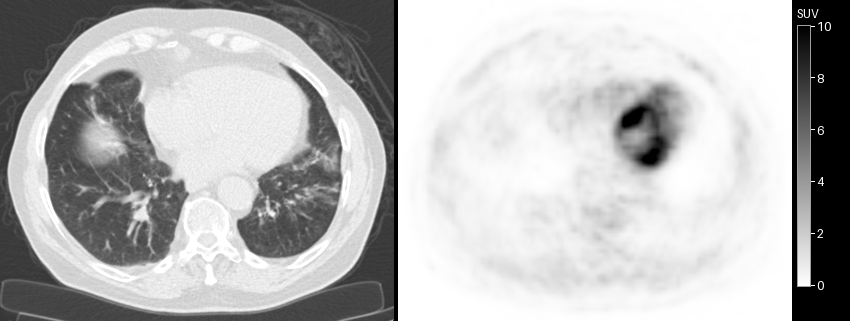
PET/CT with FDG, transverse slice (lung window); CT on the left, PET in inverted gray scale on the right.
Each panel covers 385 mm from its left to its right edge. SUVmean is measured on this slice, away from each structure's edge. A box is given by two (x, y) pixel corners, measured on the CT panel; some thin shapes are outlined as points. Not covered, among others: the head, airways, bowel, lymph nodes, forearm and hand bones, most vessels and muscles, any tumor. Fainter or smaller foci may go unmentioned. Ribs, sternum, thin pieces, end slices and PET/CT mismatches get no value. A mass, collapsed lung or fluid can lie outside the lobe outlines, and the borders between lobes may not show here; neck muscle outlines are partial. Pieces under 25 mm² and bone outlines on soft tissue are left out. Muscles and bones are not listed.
Chest.
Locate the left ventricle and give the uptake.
At (217, 87)-(292, 159); mean SUV 5.6.
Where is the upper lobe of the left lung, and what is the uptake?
Outline (282, 65) (304, 77) (324, 100) (338, 131) (341, 156) (323, 161) (312, 150) (302, 149) (310, 105); mean SUV 0.2.
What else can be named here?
Right atrium: (145, 89)-(208, 150); mean SUV 1.1
Middle lobe of the right lung: (45, 70)-(153, 161); mean SUV 0.5
Aorta: (219, 176)-(252, 210); mean SUV 1.0
Heart muscle: outline (269, 77) (285, 80) (296, 88) (301, 97) (301, 119) (289, 149) (273, 163) (254, 167) (245, 160) (261, 156) (275, 147) (290, 123) (293, 113) (290, 91) (281, 86) (265, 87) (251, 96) (238, 115) (222, 124) (216, 133) (213, 132) (213, 122) (243, 90); mean SUV 3.8
Lower lobe of the left lung: (237, 150)-(341, 258); mean SUV 0.4
Left atrium: (180, 137)-(244, 175); mean SUV 1.9
Right ventricle: (183, 65)-(268, 124); mean SUV 1.7
Lower lobe of the right lung: (46, 142)-(188, 266); mean SUV 0.5